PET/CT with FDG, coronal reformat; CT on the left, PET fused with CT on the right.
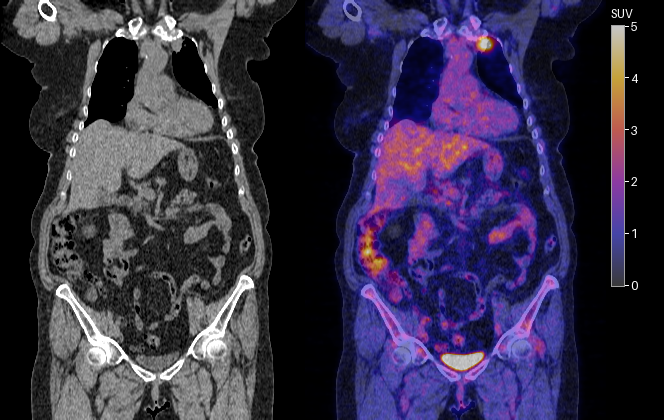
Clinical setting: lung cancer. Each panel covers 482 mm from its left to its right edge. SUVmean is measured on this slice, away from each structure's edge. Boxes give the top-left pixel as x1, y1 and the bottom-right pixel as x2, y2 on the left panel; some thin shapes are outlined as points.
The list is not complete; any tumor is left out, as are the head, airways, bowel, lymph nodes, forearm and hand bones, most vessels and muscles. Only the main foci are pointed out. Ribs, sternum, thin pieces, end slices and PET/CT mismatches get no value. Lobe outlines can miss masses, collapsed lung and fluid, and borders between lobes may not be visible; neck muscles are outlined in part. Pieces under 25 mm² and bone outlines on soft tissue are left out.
The plane lies in the middle of the trunk.
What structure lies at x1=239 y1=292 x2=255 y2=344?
Left gluteus medius, SUVmean 1.0.
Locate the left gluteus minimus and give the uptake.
At x1=230 y1=300 x2=242 y2=338; SUVmean 0.8.
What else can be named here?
Myocardium: x1=167 y1=97 x2=212 y2=134; SUVmean 2.0, below the liver
Pulmonary artery: x1=157 y1=75 x2=172 y2=93; SUVmean 1.9, below the liver
Left external iliac or femoral vein: x1=190 y1=322 x2=196 y2=335
Right upper lobe: x1=91 y1=37 x2=137 y2=95; SUVmean 0.5, well below the liver
Right ribs: x1=117 y1=30 x2=127 y2=36 and x1=103 y1=41 x2=107 y2=48 and x1=95 y1=62 x2=97 y2=70 and x1=88 y1=88 x2=90 y2=96 and x1=84 y1=107 x2=87 y2=115 and x1=80 y1=122 x2=83 y2=130 and x1=72 y1=133 x2=77 y2=141 and x1=70 y1=148 x2=74 y2=156 and x1=67 y1=171 x2=70 y2=179
Right iliopsoas: x1=79 y1=302 x2=113 y2=336 and x1=78 y1=366 x2=95 y2=387; SUVmean 1.1
Urinary bladder: x1=136 y1=352 x2=178 y2=370; peak above SUV 5, the top of the scale
Right clavicle: x1=129 y1=19 x2=141 y2=33; SUVmean 1.1
Left clavicle: x1=165 y1=17 x2=174 y2=29
Right gluteus medius: x1=49 y1=307 x2=66 y2=346; SUVmean 0.9
Portal and splenic vein: x1=143 y1=187 x2=154 y2=198 and x1=171 y1=195 x2=179 y2=203 and x1=125 y1=165 x2=128 y2=168; SUVmean 2.2, similar to the liver
Liver: x1=63 y1=120 x2=183 y2=213; SUVmean 2.4
Left iliopsoas: outline 235,281 237,281 237,284 231,297 219,309 210,323 199,327 192,312 192,302 199,300 207,306 224,296 and x1=211 y1=356 x2=230 y2=383; SUVmean 1.0
Right humerus: x1=38 y1=0 x2=55 y2=21; SUVmean 0.6
Right gluteus minimus: x1=62 y1=300 x2=79 y2=348; SUVmean 1.0
Left ribs: x1=168 y1=30 x2=182 y2=40 and x1=192 y1=39 x2=196 y2=46 and x1=204 y1=66 x2=205 y2=72 and x1=211 y1=84 x2=214 y2=93 and x1=218 y1=99 x2=222 y2=108 and x1=222 y1=118 x2=226 y2=126 and x1=227 y1=131 x2=231 y2=138 and x1=232 y1=144 x2=237 y2=153 and x1=235 y1=165 x2=238 y2=173 and x1=239 y1=187 x2=243 y2=192
Right external iliac artery: x1=114 y1=321 x2=118 y2=327
Left ventricle: x1=181 y1=103 x2=208 y2=128; SUVmean 1.7, below the liver
Right middle lobe: x1=84 y1=94 x2=131 y2=125; SUVmean 0.7, well below the liver
Right atrium: x1=125 y1=96 x2=149 y2=128; SUVmean 1.8, below the liver
Sternum: x1=154 y1=26 x2=167 y2=40 and x1=137 y1=28 x2=144 y2=36
Aorta: x1=134 y1=51 x2=166 y2=110; SUVmean 1.8, below the liver
Gallbladder: x1=96 y1=189 x2=114 y2=205; SUVmean 0.9, well below the liver
Left femur: x1=206 y1=339 x2=226 y2=357; SUVmean 0.8
Right ventricle: outline 173,92 177,98 168,103 166,111 172,123 179,127 181,131 187,133 188,136 182,136 181,138 179,136 168,136 167,134 156,134 145,128 150,114 161,111 167,104 166,99 161,94 172,94; SUVmean 1.8, below the liver
Pancreas: x1=131 y1=189 x2=149 y2=213 and x1=178 y1=189 x2=195 y2=203; SUVmean 1.6, below the liver
Right external iliac or femoral vein: x1=112 y1=326 x2=119 y2=338
Left upper lobe: x1=173 y1=39 x2=216 y2=106; SUVmean 0.5, well below the liver
Right femur: x1=87 y1=347 x2=105 y2=366; SUVmean 0.9
Left hip bone: outline 243,274 250,277 252,286 240,292 224,326 224,333 221,336 213,336 210,339 205,355 200,355 199,357 194,357 189,353 186,355 169,380 159,378 159,373 182,358 195,337 211,325 220,309 232,297 239,282 239,277; SUVmean 1.6
Stomach: x1=178 y1=146 x2=197 y2=181; SUVmean 1.8, below the liver
Left iliac artery: x1=187 y1=298 x2=194 y2=321
Right hip bone: outline 63,283 66,283 69,287 70,293 93,322 99,335 113,339 131,362 154,373 155,378 153,380 143,380 125,359 118,363 108,363 102,352 88,340 84,328 67,300 56,295 58,287; SUVmean 1.6
Focal uptake in the chest, left of the midline, next to the left upper lobe and a left rib, at x1=172 y1=37 x2=187 y2=50: peak above SUV 5, the top of the scale.
There is also increased uptake at x1=59 y1=247 x2=65 y2=254 and x1=70 y1=259 x2=75 y2=261 (brightest of these: peak SUV 4.8 in this picture), outside the named organs.